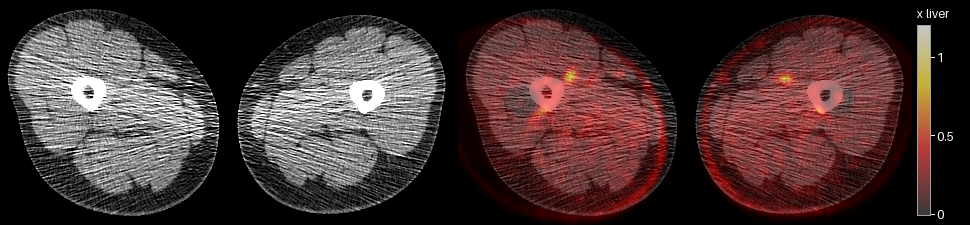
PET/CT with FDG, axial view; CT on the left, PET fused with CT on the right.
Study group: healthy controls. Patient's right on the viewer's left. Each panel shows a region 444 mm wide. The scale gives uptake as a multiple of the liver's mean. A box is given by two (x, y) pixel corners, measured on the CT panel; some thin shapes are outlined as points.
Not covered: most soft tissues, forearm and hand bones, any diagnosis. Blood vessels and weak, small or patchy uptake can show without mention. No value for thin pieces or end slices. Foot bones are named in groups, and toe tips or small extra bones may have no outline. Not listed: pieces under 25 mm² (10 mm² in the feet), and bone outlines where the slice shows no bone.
The slice passes through the thighs.
[{"structure": "left femur", "location": "(349, 79)-(384, 113)", "uptake": "about 0.2 x liver"}, {"structure": "right femur", "location": "(71, 76)-(106, 111)", "uptake": "about 0.4 x liver"}]